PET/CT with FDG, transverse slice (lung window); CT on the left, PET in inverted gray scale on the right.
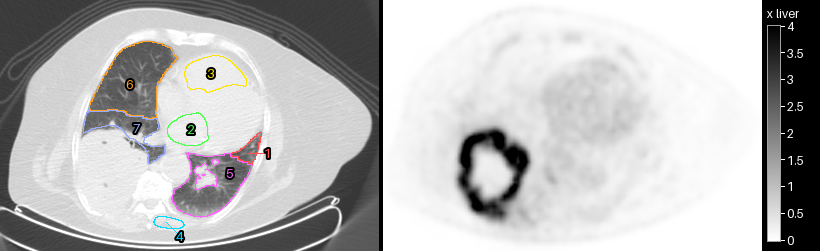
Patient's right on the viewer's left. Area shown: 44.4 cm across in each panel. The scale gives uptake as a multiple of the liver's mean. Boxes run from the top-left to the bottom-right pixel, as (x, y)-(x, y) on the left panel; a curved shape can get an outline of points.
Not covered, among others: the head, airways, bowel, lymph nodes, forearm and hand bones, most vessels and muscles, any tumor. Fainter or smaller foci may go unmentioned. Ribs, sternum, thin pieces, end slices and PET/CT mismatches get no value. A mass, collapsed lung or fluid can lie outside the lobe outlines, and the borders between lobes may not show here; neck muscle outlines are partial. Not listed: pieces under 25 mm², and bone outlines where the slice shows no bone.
Chest.
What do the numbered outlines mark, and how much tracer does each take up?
1: left upper lobe
2: left atrium, mean uptake 0.7 times the liver's
3: right ventricle, mean uptake 0.6 times the liver's
4: left deep back muscles, mean uptake 0.4 times the liver's
5: left lower lobe, mean uptake 0.3 times the liver's
6: right middle lobe, mean uptake 0.3 times the liver's
7: right lower lobe, mean uptake 0.5 times the liver's
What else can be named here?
Myocardium: outline (232, 85) (246, 87) (254, 93) (260, 101) (261, 112) (256, 125) (244, 139) (223, 148) (211, 148) (208, 145) (210, 140) (236, 134) (252, 115) (253, 103) (244, 94) (237, 94) (223, 101) (207, 97) (210, 92); mean uptake 0.6 times the liver's
Right atrium: (156, 75)-(186, 118); mean uptake 0.8 times the liver's
Left ventricle: (196, 95)-(252, 139); mean uptake 0.8 times the liver's
Aorta: (161, 153)-(189, 183); mean uptake 0.7 times the liver's
Right deep back muscles: (113, 214)-(144, 228); mean uptake 0.8 times the liver's
Sternum: (174, 32)-(200, 44)
Vertebrae (parts of two levels): (136, 176)-(165, 199) and (156, 202)-(162, 208) and (134, 207)-(164, 217)
Right ribs: (101, 42)-(126, 75) and (79, 97)-(89, 119) and (72, 133)-(77, 163) and (77, 189)-(105, 222)
Left ribs: (236, 49)-(261, 83) and (264, 110)-(269, 131) and (254, 144)-(265, 170) and (164, 192)-(175, 213) and (206, 195)-(239, 223)
Increased uptake in the chest, right of the midline, next to the right lower lobe covers (73, 126)-(147, 221) (peak above 4 times the liver's mean, the top of the scale).